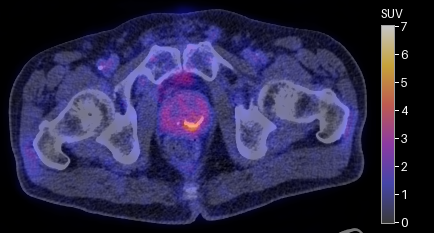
[18F]FDG PET/CT, axial slice; PET fused with CT.
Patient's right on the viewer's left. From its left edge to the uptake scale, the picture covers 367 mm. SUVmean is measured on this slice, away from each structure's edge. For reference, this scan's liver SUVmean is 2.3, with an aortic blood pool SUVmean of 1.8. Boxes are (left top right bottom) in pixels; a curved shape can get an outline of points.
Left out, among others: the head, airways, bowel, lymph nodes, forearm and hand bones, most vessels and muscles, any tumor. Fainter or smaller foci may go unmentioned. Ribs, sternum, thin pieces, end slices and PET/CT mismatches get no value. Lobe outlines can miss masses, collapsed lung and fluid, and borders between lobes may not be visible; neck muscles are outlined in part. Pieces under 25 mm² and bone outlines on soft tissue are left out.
Pelvis.
[{"structure": "right femoral artery", "location": "(96 59 106 69)"}, {"structure": "left femoral vein", "location": "(244 50 255 61)"}, {"structure": "right femoral vein", "location": "(107 56 118 69)"}, {"structure": "left gluteus maximus", "location": "(210 144 348 201)", "uptake": "SUVmean 0.6"}, {"structure": "right gluteus maximus", "location": "(33 170 169 203)", "uptake": "SUVmean 0.6"}, {"structure": "left iliopsoas", "location": "(270 55 311 83)", "uptake": "SUVmean 0.8"}, {"structure": "right iliopsoas", "location": "(62 67 95 88)", "uptake": "SUVmean 0.8"}, {"structure": "left ischium", "location": "(235 104 275 160)", "uptake": "SUVmean 0.8"}, {"structure": "left pubic bone", "location": "(182 41 231 80)", "uptake": "SUVmean 1.3"}, {"structure": "right acetabulum, ischium and pubic bone", "location": "outline 153,45 177,49 180,69 160,83 153,83 143,75 132,82 127,100 135,112 138,155 132,163 124,165 99,143 98,136 116,116 127,111 127,99 121,91 115,91 115,87 147,57", "uptake": "SUVmean 0.9"}, {"structure": "coccyx or lowest sacrum", "location": "(184 184 197 197)"}, {"structure": "left femur", "location": "(257 78 348 142)", "uptake": "SUVmean 0.5"}, {"structure": "right femur", "location": "(33 88 116 168)", "uptake": "SUVmean 0.5"}]